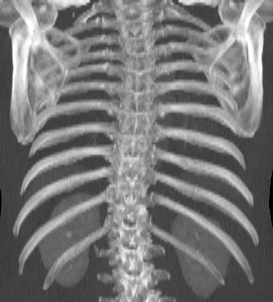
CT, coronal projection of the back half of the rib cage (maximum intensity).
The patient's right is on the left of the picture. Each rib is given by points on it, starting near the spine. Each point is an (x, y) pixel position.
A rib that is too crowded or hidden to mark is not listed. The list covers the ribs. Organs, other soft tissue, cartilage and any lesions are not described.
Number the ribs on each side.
Right 1st rib: (102, 7) (83, 18)
Right 2nd rib: (104, 22) (84, 27)
Right 3rd rib: (107, 39) (88, 40)
Right 4th rib: (110, 54) (89, 56)
Right 5th rib: (110, 69) (89, 69)
Right 6th rib: (109, 87) (88, 86) (68, 89)
Right 7th rib: (108, 104) (87, 105) (66, 108)
Right 8th rib: (107, 129) (86, 128) (64, 134)
Right 9th rib: (104, 151) (83, 153) (61, 158)
Right 10th rib: (101, 172) (80, 178) (58, 186)
Right 11th rib: (99, 198) (78, 208) (57, 221)
Right 12th rib: (99, 232) (79, 246) (61, 262)
Left 1st rib: (160, 5) (181, 9)
Left 2nd rib: (162, 16) (205, 26)
Left 3rd rib: (164, 31) (185, 31)
Left 4th rib: (167, 48) (187, 51)
Left 5th rib: (169, 68) (189, 65)
Left 6th rib: (168, 85) (188, 85) (209, 89)
Left 7th rib: (166, 108) (187, 108) (208, 111)
Left 8th rib: (165, 132) (185, 135) (205, 140)
Left 9th rib: (162, 154) (182, 162) (202, 168)
Left 10th rib: (159, 176) (179, 185) (199, 193)
Left 11th rib: (157, 199) (178, 207) (199, 219)
Left 12th rib: (157, 232) (179, 244) (202, 259)